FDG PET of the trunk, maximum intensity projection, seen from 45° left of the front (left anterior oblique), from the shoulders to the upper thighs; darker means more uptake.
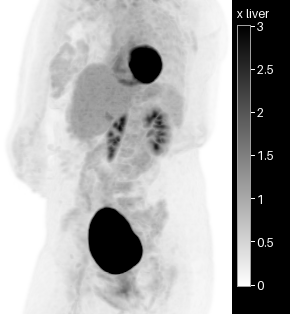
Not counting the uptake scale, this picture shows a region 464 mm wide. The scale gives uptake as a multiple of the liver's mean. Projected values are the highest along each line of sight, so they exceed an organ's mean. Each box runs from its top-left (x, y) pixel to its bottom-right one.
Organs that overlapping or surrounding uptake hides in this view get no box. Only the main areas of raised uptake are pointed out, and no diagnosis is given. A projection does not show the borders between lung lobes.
Heart (103, 36) to (163, 89): peak above 3 times the liver's mean, the top of the scale. Liver, (67, 64) to (143, 148), projected value about 1.1 x the liver's mean. Spleen (155, 85) to (184, 137): projected value about 0.8 x the liver's mean. Left kidney (138, 106) to (172, 161): peak uptake 2.8 times the liver's mean. Right kidney, (101, 110) to (130, 165), peak above 3 times the liver's mean, the top of the scale. Urinary bladder (88, 233) to (143, 275): peak above 3 times the liver's mean, the top of the scale.
Further areas of uptake project over the abdomen or pelvis at (87, 206) to (137, 247); peak above 3 times the liver's mean, the top of the scale.